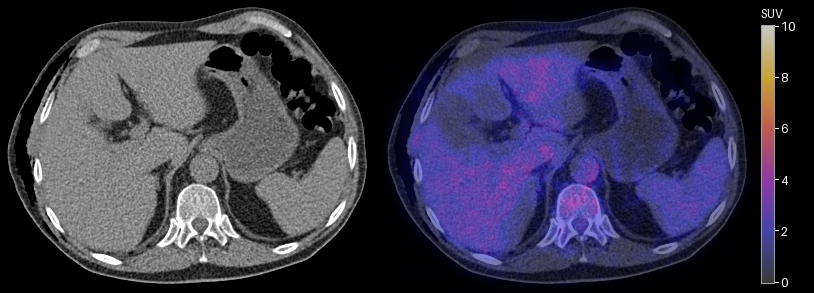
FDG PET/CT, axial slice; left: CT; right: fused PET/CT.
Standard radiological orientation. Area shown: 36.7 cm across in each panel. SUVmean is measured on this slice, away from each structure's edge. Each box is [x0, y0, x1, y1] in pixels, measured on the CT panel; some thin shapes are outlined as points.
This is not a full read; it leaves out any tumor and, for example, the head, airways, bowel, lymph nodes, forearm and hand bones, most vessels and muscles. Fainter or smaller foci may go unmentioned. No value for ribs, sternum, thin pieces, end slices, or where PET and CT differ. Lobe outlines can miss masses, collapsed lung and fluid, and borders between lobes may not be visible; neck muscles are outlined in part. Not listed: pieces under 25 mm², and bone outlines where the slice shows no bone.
The slice passes through the abdomen.
[{"structure": "right adrenal", "location": "[156, 175, 158, 189]"}, {"structure": "liver", "location": "[41, 41, 214, 251]", "uptake": "mean SUV 2.1"}, {"structure": "spleen", "location": "[256, 138, 346, 234]", "uptake": "mean SUV 2.1"}, {"structure": "stomach with its contents", "location": "[201, 44, 298, 181]", "uptake": "mean SUV 1.0"}, {"structure": "aorta", "location": "[190, 155, 218, 181]", "uptake": "mean SUV 2.3"}, {"structure": "IVC", "location": "[147, 150, 171, 167]", "uptake": "mean SUV 2.6"}, {"structure": "portal or splenic vein", "location": "outline 142,119 147,124 143,140 118,152 113,149 113,144 121,144 132,138 130,130 140,124"}, {"structure": "left paraspinal muscles", "location": "[208, 242, 269, 264]", "uptake": "mean SUV 0.7"}, {"structure": "right paraspinal muscles", "location": "[136, 245, 198, 269]", "uptake": "mean SUV 0.8"}, {"structure": "vertebra", "location": "[175, 184, 226, 247]", "uptake": "mean SUV 2.8"}, {"structure": "right ribs", "location": "[41, 93, 54, 121] and [35, 159, 41, 180] and [47, 207, 61, 230] and [157, 219, 178, 246] and [93, 253, 120, 263]"}, {"structure": "left ribs", "location": "[332, 82, 344, 109] and [349, 138, 355, 167] and [327, 201, 344, 224] and [221, 215, 238, 237] and [273, 242, 297, 252]"}]